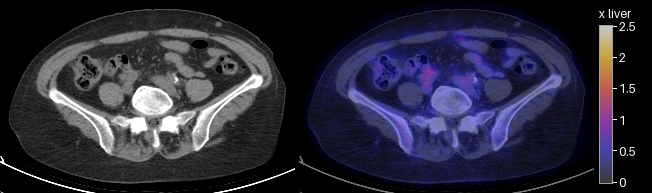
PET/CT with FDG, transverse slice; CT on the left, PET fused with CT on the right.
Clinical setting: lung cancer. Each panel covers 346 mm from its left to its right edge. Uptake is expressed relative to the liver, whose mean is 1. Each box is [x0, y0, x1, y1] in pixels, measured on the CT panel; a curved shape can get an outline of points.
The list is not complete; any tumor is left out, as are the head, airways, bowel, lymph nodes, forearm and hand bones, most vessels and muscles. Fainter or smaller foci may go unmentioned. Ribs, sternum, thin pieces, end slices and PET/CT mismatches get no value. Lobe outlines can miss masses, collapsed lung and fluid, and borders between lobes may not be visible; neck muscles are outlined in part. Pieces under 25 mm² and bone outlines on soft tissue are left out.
Level of the iliac crests.
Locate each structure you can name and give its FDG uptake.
Left iliac artery at [168, 73, 180, 84]. Right iliac artery: [122, 71, 137, 80]. Left iliac vein at [152, 75, 176, 95]. Right iliac vein at [122, 80, 132, 93]. Left deep back muscles, [162, 135, 190, 157], mean uptake 0.2 times the liver's. Right deep back muscles, [116, 133, 152, 159], mean uptake 0.3 times the liver's. The left gluteus medius is at [211, 90, 255, 133], mean uptake 0.2 times the liver's. The right gluteus medius is at outline 57,105 68,108 84,118 93,127 96,137 90,138 64,119 58,113, mean uptake 0.2 times the liver's. Left psoas [184, 80, 210, 100]: mean uptake 0.2 times the liver's. Left iliacus: [204, 97, 219, 107]. Right psoas [99, 83, 122, 105]: mean uptake 0.2 times the liver's. Right iliacus: [82, 104, 100, 113]. Left ilium, outline 253,75 260,76 261,83 233,98 214,115 208,127 208,138 196,150 192,132 202,112 235,91, mean uptake 0.5 times the liver's. The right ilium is at outline 51,89 106,121 113,137 109,153 100,145 94,126 75,110 54,101 49,95, mean uptake 0.6 times the liver's. Sacrum at [163, 112, 194, 129] and [111, 116, 143, 128]. The vertebra is at [132, 86, 172, 113] and [136, 124, 145, 131] and [161, 126, 172, 130], mean uptake 0.4 times the liver's.